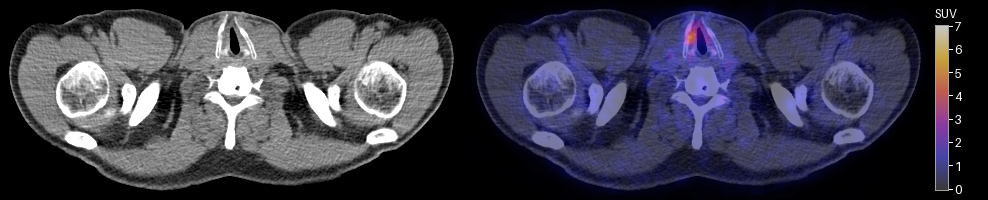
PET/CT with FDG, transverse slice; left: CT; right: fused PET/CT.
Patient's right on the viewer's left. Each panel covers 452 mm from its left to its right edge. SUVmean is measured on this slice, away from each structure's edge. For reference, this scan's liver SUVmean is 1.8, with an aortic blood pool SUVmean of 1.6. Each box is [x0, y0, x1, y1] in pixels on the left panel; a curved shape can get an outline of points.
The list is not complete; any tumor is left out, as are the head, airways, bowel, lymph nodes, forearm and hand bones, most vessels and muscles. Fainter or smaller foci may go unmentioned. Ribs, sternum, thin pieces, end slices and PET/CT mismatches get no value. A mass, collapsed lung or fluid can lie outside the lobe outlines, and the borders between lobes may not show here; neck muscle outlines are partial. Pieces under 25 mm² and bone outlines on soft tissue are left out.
Lower neck.
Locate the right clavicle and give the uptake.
At [125, 84, 157, 126]; SUVmean 0.7.
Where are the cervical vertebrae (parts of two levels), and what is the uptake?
At [218, 67, 261, 93] and [208, 77, 214, 84] and [241, 87, 250, 95] and outline 208,93 220,94 230,107 240,104 248,96 261,99 260,103 248,104 235,114 232,124 234,144 230,147 225,144 227,111 212,99 205,98; SUVmean 1.1.
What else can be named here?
Right humerus: [56, 61, 108, 117]; SUVmean 0.7
Right scapula: [65, 131, 95, 148] and [120, 85, 135, 118] and [101, 110, 114, 119]; SUVmean 0.9
Left deep back muscles (part): [238, 110, 264, 144]; SUVmean 0.7
Left clavicle: [305, 84, 340, 126]; SUVmean 0.7
Left humerus: [355, 61, 405, 118]; SUVmean 0.5
Right deep back muscles (part): [195, 108, 223, 141]; SUVmean 0.7
Left scapula: [367, 127, 396, 143] and [327, 87, 340, 113]; SUVmean 0.7
There is a focus of increased uptake in the lower neck, near the midline, in front of the spine (peak SUV 4.8 in this picture), at [218, 24, 232, 44].